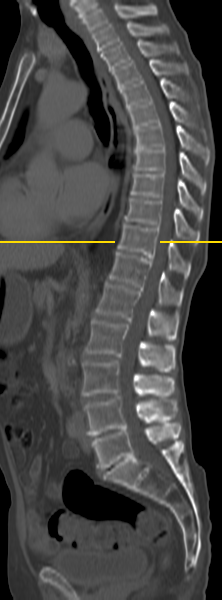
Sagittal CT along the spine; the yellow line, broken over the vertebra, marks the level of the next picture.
The line runs through the body of T11.
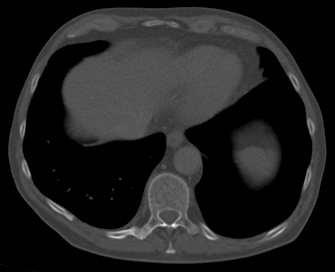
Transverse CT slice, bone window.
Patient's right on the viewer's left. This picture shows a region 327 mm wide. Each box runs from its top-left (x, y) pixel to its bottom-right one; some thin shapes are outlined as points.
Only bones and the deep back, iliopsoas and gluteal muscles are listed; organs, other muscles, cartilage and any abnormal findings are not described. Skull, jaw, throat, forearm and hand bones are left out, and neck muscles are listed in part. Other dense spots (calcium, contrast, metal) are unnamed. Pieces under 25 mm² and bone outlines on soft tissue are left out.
Part of T10: (166, 244) to (173, 252). T11 vertebra at (137, 173) to (198, 238). The left 7th rib is at (288, 73) to (298, 90). The left 8th rib is at (308, 117) to (313, 135). Left 9th rib at (303, 165) to (310, 189). Left 10th rib at (262, 222) to (287, 240). Left 11th rib at (197, 223) to (218, 240). Right 7th rib: (31, 73) to (39, 92). The right 8th rib is at (20, 119) to (25, 136). Right 9th rib: (22, 159) to (30, 176). Right 10th rib at (46, 197) to (72, 219). The right 11th rib is at (105, 226) to (140, 238). Sternum: (152, 21) to (174, 26). Left deep back muscles: (174, 231) to (222, 252). Right deep back muscles: (120, 231) to (165, 250).